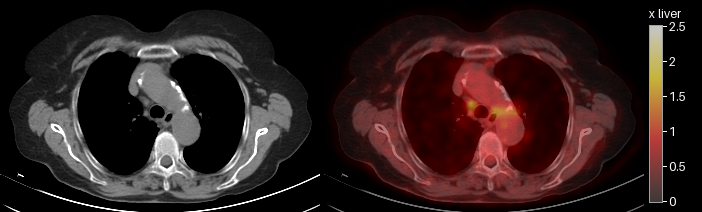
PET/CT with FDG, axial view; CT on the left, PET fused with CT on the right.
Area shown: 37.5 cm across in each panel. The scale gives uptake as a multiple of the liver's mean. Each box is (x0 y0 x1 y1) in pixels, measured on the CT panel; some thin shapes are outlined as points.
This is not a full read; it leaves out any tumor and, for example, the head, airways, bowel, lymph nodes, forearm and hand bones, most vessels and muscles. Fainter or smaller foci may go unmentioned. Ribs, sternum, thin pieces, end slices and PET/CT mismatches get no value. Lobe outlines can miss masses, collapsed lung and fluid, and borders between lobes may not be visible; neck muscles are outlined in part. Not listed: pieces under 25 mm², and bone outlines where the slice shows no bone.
Chest.
Left upper lobe, (172 56 243 173), mean uptake 0.3 times the liver's. Right upper lobe (78 53 157 174): mean uptake 0.3 times the liver's. Aorta (144 74 200 144): mean uptake 0.8 times the liver's. Left deep back muscles, (170 175 191 189), mean uptake 0.5 times the liver's. Right deep back muscles, (136 175 161 189), mean uptake 0.5 times the liver's. Left scapula at outline 262,128 266,128 266,132 257,138 255,154 238,171 236,175 237,181 227,186 217,187 228,181 249,159 254,151 256,132. Right scapula at outline 52,124 58,125 62,129 71,152 74,156 81,161 97,179 104,181 105,183 94,181 90,178 90,173 87,168 70,154 63,136 51,127. The sternum is at (139 45 176 57). Vertebrae (parts of two levels): (158 133 176 147) and (143 139 190 176) and (164 176 168 189). Right ribs: (75 123 82 139) and (86 152 101 171). Left ribs at (206 52 218 61) and (243 118 248 138) and (222 152 238 172) and (179 153 185 165).
Focal uptake in the chest, right of the midline, at (145 102 150 107): peak uptake 1.5 times the liver's mean.